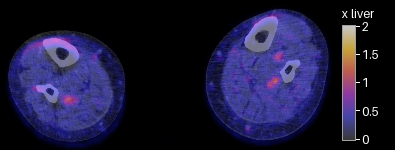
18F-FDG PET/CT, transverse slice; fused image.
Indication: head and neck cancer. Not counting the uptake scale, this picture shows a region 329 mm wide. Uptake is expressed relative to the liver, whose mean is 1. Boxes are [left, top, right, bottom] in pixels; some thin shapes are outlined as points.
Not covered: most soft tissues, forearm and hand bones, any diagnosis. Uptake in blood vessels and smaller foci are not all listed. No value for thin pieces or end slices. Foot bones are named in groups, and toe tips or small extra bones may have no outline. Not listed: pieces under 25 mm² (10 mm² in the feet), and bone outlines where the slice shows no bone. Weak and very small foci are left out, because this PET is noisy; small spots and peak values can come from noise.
The slice passes through the lower legs.
Structures:
Left fibula: [280, 59, 299, 82]; about 0.2 x liver
Right fibula: [36, 84, 58, 102]; about 0.3 x liver
Left tibia: [244, 16, 277, 52]; about 0.1 x liver
Right tibia: [43, 38, 78, 67]; about 0.3 x liver